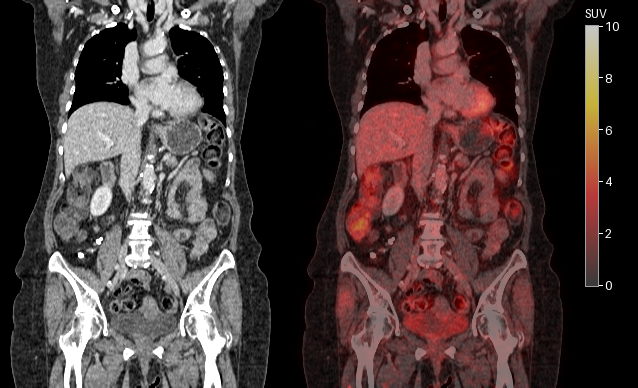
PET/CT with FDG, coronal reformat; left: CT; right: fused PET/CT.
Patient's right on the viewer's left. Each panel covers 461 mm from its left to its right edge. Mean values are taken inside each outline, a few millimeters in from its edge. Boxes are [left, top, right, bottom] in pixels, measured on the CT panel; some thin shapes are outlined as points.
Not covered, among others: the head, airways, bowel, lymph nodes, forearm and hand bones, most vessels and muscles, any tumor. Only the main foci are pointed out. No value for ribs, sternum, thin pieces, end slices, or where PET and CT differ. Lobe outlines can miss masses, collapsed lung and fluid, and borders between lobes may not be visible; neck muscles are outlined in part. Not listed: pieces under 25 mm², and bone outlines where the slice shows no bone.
The plane lies in the middle of the trunk.
On this slice:
- Left adrenal gland: [160, 161, 161, 168]
- Urinary bladder: [111, 313, 175, 336]; peak SUV 3.8 in this picture
- Right kidney: [89, 186, 111, 215]
- Liver: [63, 103, 133, 177]; SUVmean 2.6
- Left lower lobe: [202, 96, 225, 125]; SUVmean 0.4
- Right lower lobe: outline 76,94 114,94 115,96 126,96 129,102 120,104 113,100 94,100 78,106 69,115 71,103; SUVmean 0.4
- Right middle lobe: [74, 75, 127, 95]; SUVmean 0.5
- Left upper lobe: [169, 26, 223, 96]; SUVmean 0.5
- Right upper lobe: [74, 22, 135, 80]; SUVmean 0.5
- Pancreas: [165, 154, 177, 166]
- Stomach: [157, 120, 201, 155]; SUVmean 1.3
- Left thyroid lobe: [154, 0, 164, 14]; SUVmean 1.2
- Right thyroid lobe: [138, 0, 146, 12]
- Myocardium: outline 179,81 192,84 192,87 197,90 201,102 199,108 191,115 182,119 174,119 165,115 164,111 186,111 193,104 193,99 189,92 176,85; SUVmean 3.2
- Left atrium: [139, 75, 174, 106]; SUVmean 2.0
- Right atrium: [132, 97, 150, 111]; SUVmean 2.3
- Left ventricle: [165, 86, 192, 111]; SUVmean 2.6
- Aorta: [144, 37, 166, 55] and [142, 163, 154, 192]; SUVmean 2.1
- Right iliac artery: [106, 281, 110, 286] and [115, 264, 117, 269]
- Left iliac vein: outline 151,257 157,257 164,262 178,287 178,295 167,286 167,279 151,263; SUVmean 1.7
- Right iliac vein: outline 122,244 126,246 123,267 113,290 110,290 113,277 117,273 118,251; SUVmean 1.5
- Inferior vena cava: [120, 109, 148, 198]; SUVmean 2.0
- Portal and splenic vein: [98, 135, 113, 147] and [164, 156, 167, 158]
- Pulmonary artery: [141, 54, 166, 72]; SUVmean 1.9
- Left gluteus medius: [221, 268, 239, 325]; SUVmean 1.4
- Right gluteus medius: [45, 274, 64, 336]; SUVmean 1.7
- Left gluteus minimus: [211, 277, 225, 325]; SUVmean 0.9
- Right gluteus minimus: [59, 276, 75, 329]; SUVmean 0.9
- Left iliopsoas: outline 159,227 169,232 178,242 184,259 185,276 195,268 200,268 215,259 210,273 207,273 192,290 183,290 181,283 168,269 160,250; SUVmean 1.0
- Right iliopsoas: outline 116,223 120,229 117,258 101,290 95,291 73,273 71,266 95,272 99,246; SUVmean 1.0
- Left ilium and acetabulum: outline 223,249 229,251 233,259 233,265 223,269 211,283 208,298 208,305 211,309 209,314 198,312 190,320 184,321 184,335 181,335 179,322 181,321 187,298 190,292 198,286 198,283 207,274 211,273; SUVmean 1.0
- Left pubic bone: [153, 347, 163, 357]
- Right ilium and acetabulum: outline 55,251 58,251 72,270 72,273 84,281 97,294 98,303 105,317 106,335 104,335 103,328 91,316 76,316 75,309 78,302 71,281 59,271 50,271 49,269 49,261; SUVmean 1.0
- Right inferior pubic (ischiopubic) ramus: [122, 349, 131, 359]
- Sacrum: [141, 262, 148, 267] and [129, 264, 135, 267]
- Left clavicle: [181, 9, 189, 18]
- Right clavicle: [112, 6, 118, 14]
- Left femur: [187, 311, 230, 387]; SUVmean 0.8
- Right femur: [59, 313, 100, 387]; SUVmean 0.8
- Vertebrae (parts of three levels): [131, 212, 145, 216] and [128, 221, 150, 237] and [126, 240, 150, 260]; SUVmean 1.5
- Right ribs: [106, 22, 115, 27] and [92, 30, 98, 35] and [79, 45, 83, 50] and [73, 60, 77, 65] and [71, 73, 73, 80] and [71, 86, 74, 93] and [66, 101, 70, 110] and [62, 124, 66, 132] and [59, 146, 61, 155] and [59, 172, 63, 179]
- Left ribs: [179, 24, 190, 29] and [200, 32, 206, 36] and [214, 47, 218, 51] and [220, 60, 224, 65] and [224, 73, 227, 78] and [223, 86, 225, 95] and [223, 105, 227, 113] and [226, 127, 229, 136] and [229, 154, 231, 160] and [226, 178, 228, 185]
There is increased uptake outside the named organs at [59, 217, 74, 231], [213, 165, 217, 170], [72, 214, 75, 216] and [76, 176, 77, 179] (brightest of these: peak SUV 5.1 in this picture).